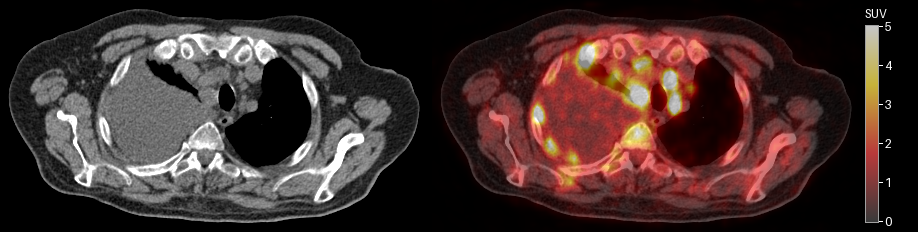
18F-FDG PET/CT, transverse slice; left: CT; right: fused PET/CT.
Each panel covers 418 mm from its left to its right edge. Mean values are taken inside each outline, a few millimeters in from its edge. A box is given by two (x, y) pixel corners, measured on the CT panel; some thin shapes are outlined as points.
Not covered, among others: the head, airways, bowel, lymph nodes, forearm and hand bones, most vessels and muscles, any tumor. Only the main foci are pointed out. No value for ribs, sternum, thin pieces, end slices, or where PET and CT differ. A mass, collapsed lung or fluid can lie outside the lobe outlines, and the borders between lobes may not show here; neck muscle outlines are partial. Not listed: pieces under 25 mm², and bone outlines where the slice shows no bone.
Thoracic level.
| Structure | Location | Uptake |
|---|---|---|
| upper lobe of the left lung | (226, 60)-(308, 164) | mean SUV 0.4 |
| left paraspinal muscles | (208, 171)-(236, 192) | mean SUV 1.0 |
| right paraspinal muscles | (171, 169)-(199, 190) | mean SUV 1.1 |
| left clavicle | (234, 43)-(253, 62) | - |
| right clavicle | (179, 42)-(193, 58) | - |
| left scapula | outline (349, 133) (360, 133) (364, 139) (344, 153) (340, 167) (328, 183) (331, 197) (321, 201) (315, 199) (323, 179) (320, 174) (292, 176) (273, 191) (283, 176) (308, 167) (319, 169) (328, 165) (338, 142) | mean SUV 1.6 |
| right scapula | outline (59, 111) (75, 116) (76, 141) (84, 158) (90, 164) (91, 161) (93, 164) (104, 161) (116, 166) (128, 174) (129, 185) (121, 174) (106, 165) (96, 169) (88, 185) (76, 180) (83, 163) (73, 144) (72, 127) (57, 116) | mean SUV 1.4 |
| sternum | (188, 34)-(241, 55) | - |
| vertebrae (parts of two levels) | (189, 122)-(222, 149) and (172, 153)-(199, 175) and (209, 154)-(238, 176) | - |
| right ribs | (153, 40)-(174, 58) and (111, 60)-(128, 85) and (100, 119)-(110, 145) and outline (185, 143) (189, 147) (188, 152) (165, 172) (138, 175) (129, 168) (159, 165) (179, 153) | - |
| left ribs | (257, 40)-(277, 64) and (303, 77)-(316, 105) and (289, 142)-(310, 165) and (244, 171)-(257, 175) | - |
Focal uptake in the chest, right of the midline, next to a right rib, at (143, 42)-(162, 70): peak above the display maximum of SUV 5. A focus of increased uptake lies in the chest, left of the midline, next to the upper lobe of the left lung, at (230, 68)-(249, 115); peak above the display maximum of SUV 5. A focus of increased uptake lies in the chest, near the midline, at (190, 78)-(217, 110); peak above the display maximum of SUV 5. A focus of increased uptake lies in the chest, right of the midline, next to a right rib, at (100, 103)-(112, 123); peak above the display maximum of SUV 5. A focus of increased uptake lies in the chest, near the midline, at (200, 56)-(219, 72); peak above the display maximum of SUV 5. A focus of increased uptake lies in the chest, right of the midline, next to a right rib, at (112, 138)-(124, 154); peak above the display maximum of SUV 5.